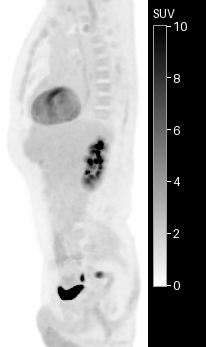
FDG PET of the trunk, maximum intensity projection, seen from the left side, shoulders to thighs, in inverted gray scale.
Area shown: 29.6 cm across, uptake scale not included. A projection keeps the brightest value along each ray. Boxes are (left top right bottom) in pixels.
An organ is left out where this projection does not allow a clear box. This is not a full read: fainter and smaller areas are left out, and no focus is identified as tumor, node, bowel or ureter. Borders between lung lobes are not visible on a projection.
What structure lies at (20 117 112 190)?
Liver, projected value about SUV 2.0.
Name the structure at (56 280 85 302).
Urinary bladder, peak above SUV 10, the top of the scale.
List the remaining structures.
Heart: (26 73 90 129); peak SUV 8.4 in this picture
Kidney region: (74 133 109 194); peak above SUV 10, the top of the scale
Focal uptake at the level of the chest, at (82 24 88 31): peak SUV 3.0 in this picture. There is a focus of increased uptake at the level of the lower neck (peak SUV 2.8 in this picture), at (88 0 96 20).
Further increased uptake at (94 270 103 278) and (79 272 84 283) (brightest of these: peak above SUV 10, the top of the scale) lies outside the named organs, though on this projection it may overlap them.